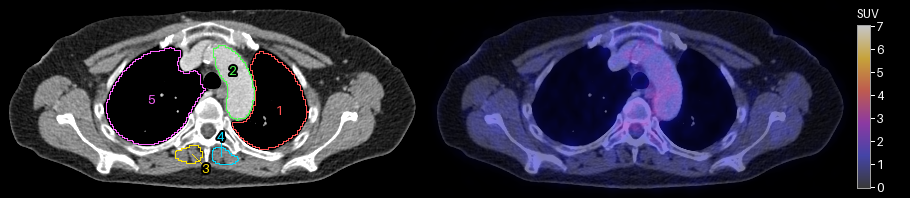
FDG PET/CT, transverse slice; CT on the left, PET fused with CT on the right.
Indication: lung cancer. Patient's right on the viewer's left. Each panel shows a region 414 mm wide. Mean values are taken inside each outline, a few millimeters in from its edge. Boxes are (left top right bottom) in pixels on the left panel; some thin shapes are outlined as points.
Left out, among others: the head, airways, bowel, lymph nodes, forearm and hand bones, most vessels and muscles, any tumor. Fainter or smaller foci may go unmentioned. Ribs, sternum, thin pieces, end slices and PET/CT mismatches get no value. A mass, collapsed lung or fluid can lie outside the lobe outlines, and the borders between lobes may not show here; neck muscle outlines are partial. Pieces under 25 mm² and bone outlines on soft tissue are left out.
Chest.
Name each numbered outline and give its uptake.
1: upper lobe of the left lung, mean SUV 0.4
2: aorta, mean SUV 1.8
3: right paraspinal muscles, mean SUV 0.9
4: left paraspinal muscles, mean SUV 0.8
5: upper lobe of the right lung, mean SUV 0.5
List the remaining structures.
Left scapula: outline 346,111 356,113 356,118 344,122 337,135 315,155 315,169 310,170 300,164 286,166 293,158 306,155 329,140 337,131 342,114; mean SUV 1.1
Right scapula: outline 65,113 72,115 79,131 89,142 114,154 125,155 133,164 116,160 107,172 101,172 97,168 98,153 70,124 57,120 59,115; mean SUV 1.3
Sternum: (181 22 235 43)
Vertebrae (parts of two levels): (195 98 222 118) and outline 198,119 220,119 222,129 234,142 237,152 233,154 225,144 217,141 209,146 192,141 178,149 176,145 195,127 and (204 147 209 161); mean SUV 1.7
Right ribs: (107 62 125 89) and (95 104 103 118) and outline 191,115 192,126 171,146 153,150 148,154 136,154 129,149 133,145 151,147 163,144 185,126 and (102 125 114 140)
Left ribs: (293 67 305 87) and (309 108 317 121) and outline 226,119 238,137 250,147 282,155 269,160 241,150 224,126 and (293 133 306 147)